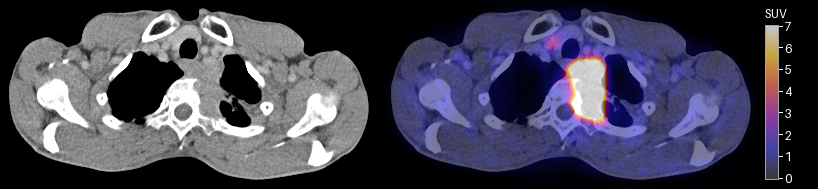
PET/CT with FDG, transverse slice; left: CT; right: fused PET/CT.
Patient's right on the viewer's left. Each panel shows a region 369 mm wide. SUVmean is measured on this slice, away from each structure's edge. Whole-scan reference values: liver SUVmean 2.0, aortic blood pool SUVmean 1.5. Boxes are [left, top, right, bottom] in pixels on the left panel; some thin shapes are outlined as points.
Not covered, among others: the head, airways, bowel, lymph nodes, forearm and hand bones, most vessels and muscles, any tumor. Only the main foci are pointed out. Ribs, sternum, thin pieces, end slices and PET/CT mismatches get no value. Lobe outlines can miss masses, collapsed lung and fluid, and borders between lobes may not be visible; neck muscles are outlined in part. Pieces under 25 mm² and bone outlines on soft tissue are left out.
Thoracic level.
Left upper lobe [224, 56, 259, 126]: SUVmean 0.6, well below the liver. Right upper lobe, [107, 53, 177, 119], SUVmean 0.4, well below the liver. The left thyroid lobe is at [189, 30, 201, 42]. The right thyroid lobe is at [171, 31, 188, 49]. Left deep back muscles, [186, 130, 213, 149], SUVmean 1.2. Right deep back muscles [144, 127, 176, 149]: SUVmean 0.7. Left clavicle [203, 18, 233, 45]: SUVmean 0.5. The right clavicle is at [141, 16, 174, 42], SUVmean 0.5. Left humerus at [317, 90, 339, 110]. Right humerus: [40, 76, 58, 86]. The left scapula is at [286, 94, 336, 137] and [309, 141, 334, 165], SUVmean 1.0. Right scapula, [37, 80, 88, 131] and [41, 122, 57, 151], SUVmean 1.0. The vertebrae (parts of two levels) are at [168, 79, 199, 103] and outline 180,100 183,101 173,108 173,115 178,120 183,122 192,115 191,102 197,104 197,112 208,117 216,130 208,135 199,124 195,124 180,138 170,124 161,124 157,129 149,124 154,117 167,113 171,102, SUVmean 1.2. The right ribs are at [109, 56, 131, 78] and [97, 94, 106, 104] and [147, 96, 168, 119] and [103, 116, 122, 127]. Left ribs at [246, 64, 263, 86] and [260, 104, 271, 115] and [220, 120, 262, 136].
Increased uptake in the chest, left of the midline, next to the left upper lobe and the spine covers [181, 54, 225, 124] (peak above SUV 7, the top of the scale). Focal uptake at the edge of the right thyroid lobe, at [165, 38, 174, 47]: peak SUV 3.4 in this picture.